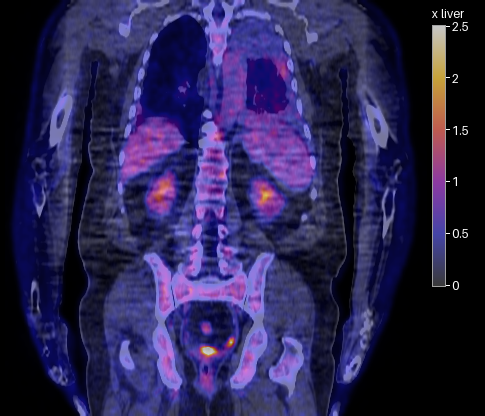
18F-FDG PET/CT, coronal slice; PET fused with CT.
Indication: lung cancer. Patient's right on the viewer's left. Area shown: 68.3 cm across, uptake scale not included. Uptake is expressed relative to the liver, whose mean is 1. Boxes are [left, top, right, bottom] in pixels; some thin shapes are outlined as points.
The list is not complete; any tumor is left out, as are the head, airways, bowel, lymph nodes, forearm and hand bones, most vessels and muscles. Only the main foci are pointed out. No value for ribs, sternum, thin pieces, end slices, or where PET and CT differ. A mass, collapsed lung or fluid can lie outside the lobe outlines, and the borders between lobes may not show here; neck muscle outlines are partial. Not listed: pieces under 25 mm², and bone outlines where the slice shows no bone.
The plane lies in the back part of the trunk.
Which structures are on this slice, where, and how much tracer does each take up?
[{"structure": "left kidney", "location": "[250, 178, 283, 215]", "uptake": "mean uptake 1.2 times the liver's"}, {"structure": "right kidney", "location": "[146, 175, 173, 212]", "uptake": "mean uptake 1.2 times the liver's"}, {"structure": "liver", "location": "[122, 119, 183, 180]", "uptake": "here 0.9 times the whole liver's mean"}, {"structure": "right lower lobe", "location": "[142, 53, 202, 143]", "uptake": "mean uptake 0.3 times the liver's"}, {"structure": "right upper lobe", "location": "[149, 16, 205, 74]", "uptake": "mean uptake 0.3 times the liver's"}, {"structure": "spleen", "location": "[243, 119, 310, 193]", "uptake": "mean uptake 0.8 times the liver's"}, {"structure": "aorta", "location": "[219, 53, 243, 127]", "uptake": "mean uptake 0.7 times the liver's"}, {"structure": "right gluteus maximus", "location": "[106, 313, 119, 343]"}, {"structure": "left gluteus medius", "location": "[267, 260, 311, 337]", "uptake": "mean uptake 0.3 times the liver's"}, {"structure": "right gluteus medius", "location": "[106, 260, 150, 324]", "uptake": "mean uptake 0.3 times the liver's"}, {"structure": "left gluteus minimus", "location": "[271, 328, 276, 334]"}, {"structure": "left psoas", "location": "[227, 197, 238, 224]", "uptake": "mean uptake 0.3 times the liver's"}, {"structure": "right psoas", "location": "[178, 194, 192, 243]", "uptake": "mean uptake 0.4 times the liver's"}, {"structure": "left hip bone", "location": "outline 260,253 272,253 273,256 265,272 262,297 263,315 261,324 266,335 266,346 261,356 256,360 250,381 247,381 243,387 231,387 231,375 237,371 246,338 254,324 254,319 243,307 249,290 249,272", "uptake": "mean uptake 0.7 times the liver's"}, {"structure": "right ilium and ischium", "location": "outline 145,253 155,253 170,275 173,309 165,316 163,324 172,347 174,368 178,377 181,378 181,384 177,390 164,384 157,365 159,357 153,343 153,332 158,324 158,319 155,315 155,278 149,263 143,259", "uptake": "mean uptake 0.8 times the liver's"}, {"structure": "sacrum", "location": "[172, 272, 247, 306]", "uptake": "mean uptake 0.9 times the liver's"}, {"structure": "left femur", "location": "[269, 338, 303, 396]", "uptake": "mean uptake 0.6 times the liver's"}, {"structure": "right femur", "location": "[120, 341, 133, 368]"}, {"structure": "left humerus", "location": "[366, 106, 387, 146]", "uptake": "mean uptake 0.2 times the liver's"}, {"structure": "right humerus", "location": "[50, 94, 71, 146]", "uptake": "mean uptake 0.4 times the liver's"}, {"structure": "left scapula", "location": "outline 266,0 280,0 280,2 281,3 291,3 292,2 292,0 300,0 300,2 298,2 297,3 297,5 295,6 295,8 294,9 294,12 296,13 296,15 297,16 304,16 304,18 306,19 306,30 307,31 309,31 309,33 310,34 312,33 312,31 314,31 314,33 316,34 316,40 313,40 312,41 312,43 308,43 308,41 307,40 307,34 306,33 306,25 305,24 305,22 303,21 303,19 302,18 300,18 299,19 299,21 295,21 295,16 293,15 293,13 292,12 292,9 290,8 290,6 289,5 274,5 274,3 273,2 266,2"}, {"structure": "right scapula", "location": "outline 136,0 141,0 142,3 158,3 159,0 169,0 169,2 165,2 164,5 149,5 148,8 143,8 142,12 137,12 136,15 133,15 129,33 127,37 123,37 119,30 120,22 123,25 127,24 133,9 137,5"}, {"structure": "vertebrae (parts of 14 levels)", "location": "[192, 0, 200, 5] and [222, 0, 243, 12] and [203, 3, 213, 12] and [204, 13, 231, 30] and [210, 31, 226, 46] and [211, 47, 224, 62] and [215, 63, 218, 65] and [210, 122, 213, 127] and [204, 128, 220, 143] and [201, 144, 224, 159] and [197, 163, 226, 180] and [195, 181, 226, 202] and [196, 203, 223, 218] and [192, 225, 201, 237] and [218, 225, 226, 237] and [182, 241, 201, 259] and [217, 244, 236, 255] and [178, 256, 200, 274] and [219, 260, 241, 274] and [202, 278, 211, 281]", "uptake": "mean uptake 0.9 times the liver's"}, {"structure": "right ribs", "location": "[191, 13, 200, 18] and [163, 16, 177, 24] and [149, 34, 156, 43] and [143, 50, 148, 62] and [138, 69, 142, 80] and [134, 88, 140, 99] and [129, 106, 134, 118] and [125, 125, 130, 137] and [120, 153, 123, 165] and [118, 185, 121, 193]"}, {"structure": "left ribs", "location": "[237, 9, 269, 21] and [276, 25, 283, 33] and [284, 41, 289, 52] and [288, 59, 292, 71] and [292, 78, 295, 90] and [297, 100, 300, 108] and [304, 125, 310, 140] and [311, 156, 314, 168] and [312, 191, 315, 199]"}]
There is also increased uptake at [202, 347, 215, 356] (peak above 2.5 times the liver's mean, the top of the scale).